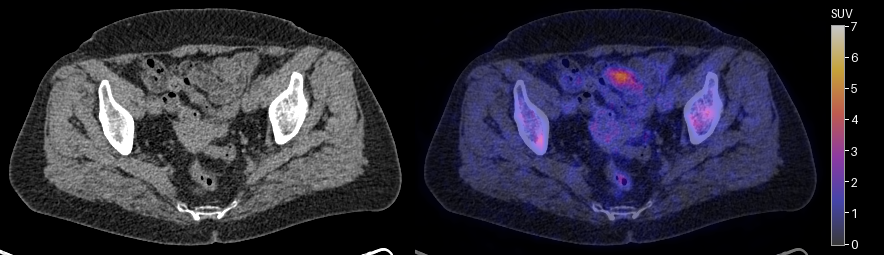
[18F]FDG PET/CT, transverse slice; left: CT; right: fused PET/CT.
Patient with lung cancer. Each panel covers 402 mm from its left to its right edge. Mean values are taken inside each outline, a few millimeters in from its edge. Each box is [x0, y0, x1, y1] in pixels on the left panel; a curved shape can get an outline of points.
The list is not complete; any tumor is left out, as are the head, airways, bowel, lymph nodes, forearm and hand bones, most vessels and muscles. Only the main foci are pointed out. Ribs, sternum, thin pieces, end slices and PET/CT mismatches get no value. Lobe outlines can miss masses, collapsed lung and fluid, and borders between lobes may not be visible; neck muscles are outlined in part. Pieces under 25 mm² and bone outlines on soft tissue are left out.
Pelvis.
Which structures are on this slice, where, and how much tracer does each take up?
Anatomy and uptake:
Left external iliac artery: [250, 81, 258, 104]
Right external iliac artery: [147, 94, 152, 112]
Left external iliac vein: [242, 91, 256, 110]
Right iliac vein: [151, 97, 161, 113]
Left gluteus maximus: outline 356,131 361,137 363,163 355,175 305,190 261,212 245,209 245,201 259,185 294,162 321,153; SUVmean 0.5
Right gluteus maximus: outline 48,142 52,142 68,159 141,182 166,199 175,208 176,217 161,220 113,201 84,197 60,187 47,172 45,148; SUVmean 0.5
Left gluteus medius: [298, 67, 355, 152]; SUVmean 0.8
Right gluteus medius: [48, 84, 89, 156]; SUVmean 0.7
Left gluteus minimus: [301, 68, 324, 138]; SUVmean 0.8
Right gluteus minimus: [74, 81, 107, 146]; SUVmean 0.6
Left iliopsoas: outline 301,50 312,53 309,64 291,73 286,86 264,103 257,95 259,81; SUVmean 0.9
Right iliopsoas: [90, 65, 143, 115]; SUVmean 0.8
Left ilium and acetabulum: [268, 71, 307, 144]; SUVmean 1.9
Right ilium: [99, 81, 133, 153]; SUVmean 1.7
Coccyx or lowest sacrum: outline 234,201 235,206 230,207 220,218 217,218 216,213 210,215 201,213 200,218 194,220 187,210 177,209 177,204 186,205 188,210 199,207 226,208
Further areas of uptake in the abdomen or pelvis: [201, 73, 210, 80]; peak SUV 4.7 in this picture.